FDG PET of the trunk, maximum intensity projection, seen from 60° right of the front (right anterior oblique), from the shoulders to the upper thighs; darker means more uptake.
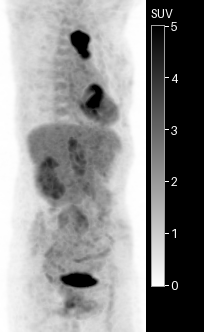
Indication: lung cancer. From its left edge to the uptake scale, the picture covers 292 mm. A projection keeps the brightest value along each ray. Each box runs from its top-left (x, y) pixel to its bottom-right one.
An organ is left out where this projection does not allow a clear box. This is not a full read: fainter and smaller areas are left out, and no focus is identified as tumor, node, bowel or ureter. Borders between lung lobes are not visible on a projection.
| Structure | Location | Uptake |
|---|---|---|
| heart | (64, 71) to (120, 129) | peak above SUV 5, the top of the scale |
| liver | (25, 122) to (123, 210) | projected value about SUV 2.5 |
| left kidney | (63, 133) to (93, 185) | peak SUV 4.3 in this picture |
| right kidney | (32, 152) to (74, 204) | peak SUV 4.4 in this picture |
| urinary bladder | (59, 271) to (101, 288) | peak above SUV 5, the top of the scale |
Increased uptake in the left lung field, in or next to the left upper lobe covers (68, 29) to (90, 60) (peak above SUV 5, the top of the scale).